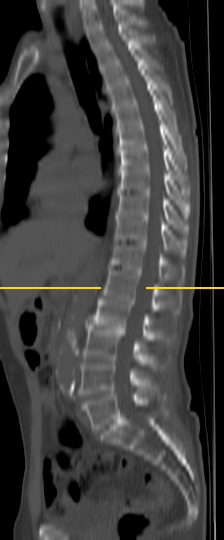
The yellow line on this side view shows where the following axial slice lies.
Level: L1.
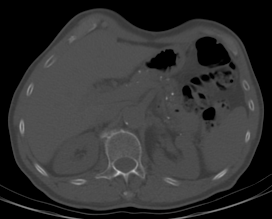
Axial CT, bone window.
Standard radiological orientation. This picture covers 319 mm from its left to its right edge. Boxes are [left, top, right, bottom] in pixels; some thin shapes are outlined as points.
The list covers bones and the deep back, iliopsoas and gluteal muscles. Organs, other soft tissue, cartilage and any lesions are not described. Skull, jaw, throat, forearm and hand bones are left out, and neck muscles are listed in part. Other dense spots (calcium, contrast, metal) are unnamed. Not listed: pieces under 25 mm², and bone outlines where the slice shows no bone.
Labeled structures:
- L1 vertebra: [95, 130, 144, 179]
- Left 8th rib: [243, 80, 249, 89]
- Left 9th rib: [249, 100, 253, 110]
- Left 10th rib: [245, 132, 249, 142]
- Left 11th rib: [213, 169, 226, 179]
- Left 12th rib: [164, 177, 178, 185]
- Right 8th rib: [44, 56, 53, 67]
- Right 9th rib: [26, 83, 32, 96]
- Right 10th rib: [19, 120, 23, 135]
- Right 11th rib: [35, 164, 46, 175]
- Right 12th rib: [71, 179, 85, 184]
- Left deep back muscles: [133, 177, 197, 200]
- Right deep back muscles: [59, 181, 122, 199]